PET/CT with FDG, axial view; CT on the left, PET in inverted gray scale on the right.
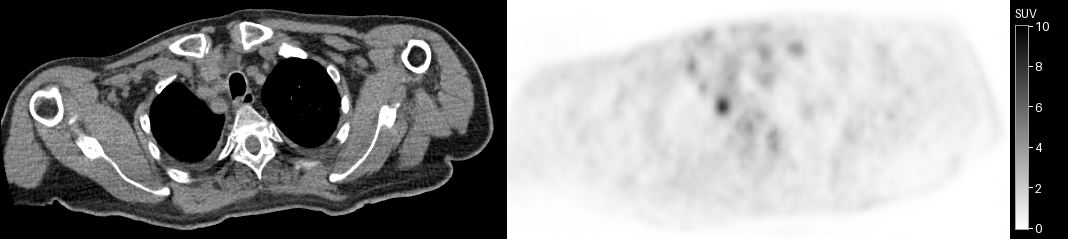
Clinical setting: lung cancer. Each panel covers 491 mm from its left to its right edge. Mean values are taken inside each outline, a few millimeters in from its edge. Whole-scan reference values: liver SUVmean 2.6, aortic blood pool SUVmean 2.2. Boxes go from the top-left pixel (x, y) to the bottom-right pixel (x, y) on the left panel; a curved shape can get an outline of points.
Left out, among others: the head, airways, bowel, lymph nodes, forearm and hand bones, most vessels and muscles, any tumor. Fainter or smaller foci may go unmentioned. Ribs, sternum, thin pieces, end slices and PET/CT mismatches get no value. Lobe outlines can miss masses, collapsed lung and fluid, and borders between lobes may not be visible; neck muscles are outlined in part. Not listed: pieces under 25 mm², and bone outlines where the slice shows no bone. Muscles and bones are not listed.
Thoracic level.
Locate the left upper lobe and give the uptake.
At (263, 58) to (339, 128); SUVmean about 1.0, well below the liver.
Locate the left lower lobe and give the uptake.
At (281, 118) to (336, 146); SUVmean about 0.8, well below the liver.
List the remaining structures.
Right upper lobe: (151, 84) to (222, 163); SUVmean about 0.9, well below the liver
Right thyroid lobe: (202, 53) to (221, 74)
Focal uptake in the chest, right of the midline, next to the right upper lobe, at (208, 94) to (223, 115): peak SUV 8.1 in this picture. A focus of increased uptake lies in the chest, near the midline, next to the left clavicle, at (255, 49) to (260, 56); peak SUV 3.8 in this picture.